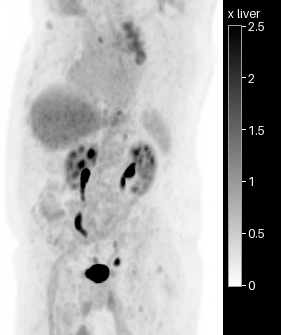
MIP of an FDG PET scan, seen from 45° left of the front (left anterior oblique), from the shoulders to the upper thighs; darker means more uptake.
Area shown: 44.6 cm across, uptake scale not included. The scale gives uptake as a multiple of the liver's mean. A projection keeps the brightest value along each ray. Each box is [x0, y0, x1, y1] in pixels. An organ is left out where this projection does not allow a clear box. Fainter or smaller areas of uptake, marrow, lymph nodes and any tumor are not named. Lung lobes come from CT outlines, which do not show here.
From top to bottom:
Liver: [28, 88, 107, 160]; projected value about 1.1 x the liver's mean
Spleen: [137, 107, 171, 160]; projected value about 0.6 x the liver's mean
Left kidney: [120, 137, 158, 198]; peak above 2.5 times the liver's mean, the top of the scale
Right kidney: [62, 132, 101, 190]; peak above 2.5 times the liver's mean, the top of the scale
Urinary bladder: [76, 264, 111, 283]; peak above 2.5 times the liver's mean, the top of the scale
An area of increased uptake lies in the chest, left of the midline, covering [127, 34, 145, 63]; peak uptake 1.8 times the liver's mean.
Further areas of uptake project over the abdomen or pelvis at [74, 214, 85, 235] and [113, 259, 120, 265]; highest among them: peak above 2.5 times the liver's mean, the top of the scale.